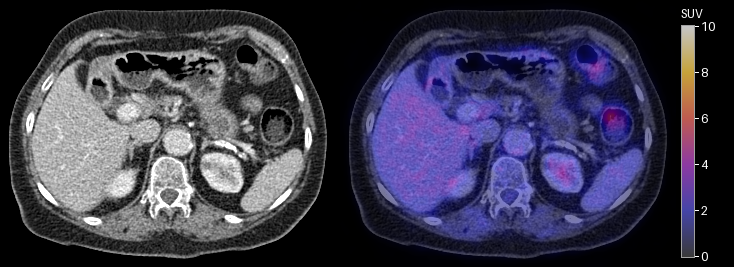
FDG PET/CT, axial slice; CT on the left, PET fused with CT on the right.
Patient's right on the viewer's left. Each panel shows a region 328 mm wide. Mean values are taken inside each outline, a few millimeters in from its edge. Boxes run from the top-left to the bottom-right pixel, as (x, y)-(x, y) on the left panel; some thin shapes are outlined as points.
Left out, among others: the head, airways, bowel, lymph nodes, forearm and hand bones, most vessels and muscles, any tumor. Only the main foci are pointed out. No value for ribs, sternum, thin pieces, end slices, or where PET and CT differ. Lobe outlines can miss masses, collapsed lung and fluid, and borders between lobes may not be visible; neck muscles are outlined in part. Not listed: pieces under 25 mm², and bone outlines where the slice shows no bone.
Abdominal level.
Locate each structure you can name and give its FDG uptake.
| Structure | Location | Uptake |
|---|---|---|
| left adrenal gland | (201, 138)-(209, 151) | - |
| right adrenal gland | (127, 141)-(142, 160) | - |
| left kidney | (201, 153)-(242, 192) | SUVmean about 2.7, similar to the liver |
| right kidney | (110, 170)-(134, 196) | - |
| liver | (32, 60)-(136, 211) and (144, 107)-(151, 115) | SUVmean about 2.5 |
| pancreas | (161, 96)-(180, 106) | - |
| spleen | (240, 147)-(302, 211) | SUVmean about 2.0, below the liver |
| stomach | (90, 50)-(240, 140) | SUVmean about 1.1, below the liver |
| aorta | (163, 129)-(192, 155) | SUVmean about 2.0, below the liver |
| inferior vena cava | (130, 120)-(160, 142) | SUVmean about 1.8, below the liver |
| portal and splenic vein | (115, 103)-(139, 120) and (240, 143)-(257, 159) | SUVmean about 1.9, below the liver |
| left deep back muscles | (175, 209)-(231, 237) | SUVmean about 1.3 |
| right deep back muscles | (107, 210)-(165, 237) | SUVmean about 1.6 |
| vertebra | (150, 156)-(189, 217) | SUVmean about 1.8 |
| right ribs | (41, 75)-(51, 91) and (27, 113)-(32, 132) and (38, 184)-(57, 205) and (142, 192)-(148, 201) and (84, 218)-(100, 225) | - |
| left ribs | (281, 55)-(288, 62) and (295, 86)-(303, 100) and (306, 129)-(311, 149) and (269, 190)-(289, 209) and (224, 215)-(240, 222) | - |
There is increased uptake outside the named organs at (266, 112)-(275, 122) (peak SUV 4.8 in this picture).